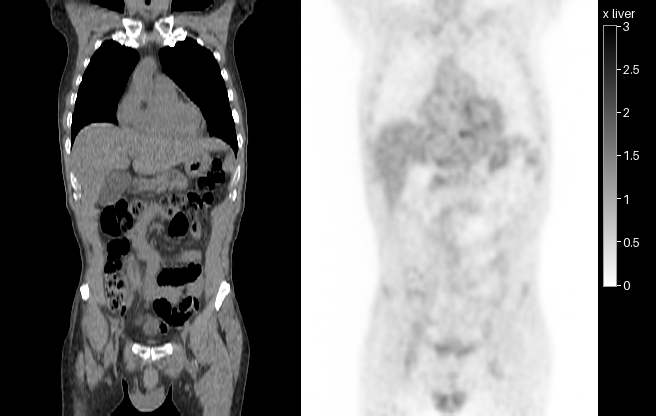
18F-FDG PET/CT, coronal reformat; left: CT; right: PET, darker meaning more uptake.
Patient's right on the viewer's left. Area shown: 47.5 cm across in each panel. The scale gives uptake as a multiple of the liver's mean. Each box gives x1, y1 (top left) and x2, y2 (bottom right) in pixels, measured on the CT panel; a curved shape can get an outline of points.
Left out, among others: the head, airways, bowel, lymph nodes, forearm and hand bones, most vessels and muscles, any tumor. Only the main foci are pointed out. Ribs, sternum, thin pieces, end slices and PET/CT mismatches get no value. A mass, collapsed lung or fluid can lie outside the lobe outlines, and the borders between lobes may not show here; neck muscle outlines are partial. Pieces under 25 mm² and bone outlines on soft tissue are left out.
The plane lies in the front part of the trunk.
The gallbladder is at x1=98 y1=169 x2=131 y2=202, mean uptake 0.3 times the liver's. The liver is at x1=71 y1=122 x2=217 y2=212, here 1.0 times the whole liver's mean. The left lower lobe is at x1=211 y1=122 x2=236 y2=152. Right lower lobe: x1=72 y1=131 x2=74 y2=140. Right middle lobe x1=72 y1=94 x2=118 y2=130: mean uptake 0.3 times the liver's. Left upper lobe, x1=161 y1=38 x2=232 y2=130, mean uptake 0.2 times the liver's. The right upper lobe is at x1=80 y1=41 x2=137 y2=96, mean uptake 0.2 times the liver's. Pancreas at x1=151 y1=181 x2=174 y2=193. Spleen: x1=225 y1=156 x2=232 y2=168. Stomach, outline 200,150 207,150 212,162 207,166 203,174 195,174 194,177 188,177 186,187 177,187 176,184 171,184 170,180 161,180 156,187 151,187 150,190 142,190 142,178 156,178 157,175 163,175 164,172 169,172 170,169 177,169 181,175 186,175 185,160 191,160 192,156 196,156, mean uptake 1.0 times the liver's. Myocardium, x1=162 y1=100 x2=202 y2=133, mean uptake 1.1 times the liver's. Right atrium x1=117 y1=91 x2=143 y2=127: mean uptake 0.9 times the liver's. Left ventricle x1=173 y1=106 x2=197 y2=130: mean uptake 1.0 times the liver's. Right ventricle x1=140 y1=91 x2=176 y2=137: mean uptake 0.9 times the liver's. Aorta, x1=133 y1=56 x2=156 y2=99, mean uptake 0.8 times the liver's. The left external iliac or femoral artery is at x1=185 y1=325 x2=189 y2=331. Right femoral artery: x1=105 y1=341 x2=112 y2=362. The right external iliac or femoral artery is at x1=111 y1=322 x2=116 y2=334. Left external iliac or femoral vein at x1=181 y1=332 x2=186 y2=343. The right external iliac or femoral vein is at x1=114 y1=328 x2=120 y2=352. The pulmonary artery is at x1=154 y1=75 x2=174 y2=93, mean uptake 0.7 times the liver's. The left gluteus minimus is at x1=223 y1=297 x2=227 y2=306. Left iliopsoas, x1=190 y1=297 x2=215 y2=365, mean uptake 0.5 times the liver's. The right iliopsoas is at x1=86 y1=303 x2=109 y2=352, mean uptake 0.5 times the liver's. Left pubic bone, x1=151 y1=344 x2=171 y2=359, mean uptake 1.1 times the liver's. Left ilium, x1=216 y1=282 x2=229 y2=309, mean uptake 0.7 times the liver's. Right pubic bone, x1=132 y1=344 x2=149 y2=359, mean uptake 1.1 times the liver's. Right ilium at x1=80 y1=285 x2=88 y2=299. Left clavicle, x1=156 y1=19 x2=172 y2=37, mean uptake 0.6 times the liver's. Right clavicle x1=124 y1=19 x2=140 y2=40: mean uptake 0.8 times the liver's. Sternum at x1=133 y1=41 x2=137 y2=46. Right ribs at x1=113 y1=34 x2=120 y2=40 and x1=95 y1=41 x2=100 y2=49 and x1=84 y1=59 x2=89 y2=65 and x1=76 y1=75 x2=80 y2=83 and x1=71 y1=94 x2=76 y2=102 and x1=67 y1=113 x2=71 y2=124 and x1=66 y1=141 x2=69 y2=152 and x1=71 y1=172 x2=74 y2=184. Left ribs: x1=175 y1=28 x2=186 y2=40 and x1=198 y1=41 x2=202 y2=46 and x1=214 y1=53 x2=219 y2=58 and x1=222 y1=69 x2=227 y2=80 and x1=228 y1=91 x2=232 y2=99 and x1=233 y1=109 x2=237 y2=121 and x1=237 y1=134 x2=241 y2=146 and x1=233 y1=166 x2=239 y2=184.